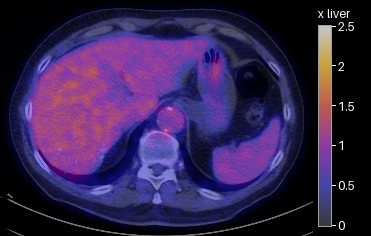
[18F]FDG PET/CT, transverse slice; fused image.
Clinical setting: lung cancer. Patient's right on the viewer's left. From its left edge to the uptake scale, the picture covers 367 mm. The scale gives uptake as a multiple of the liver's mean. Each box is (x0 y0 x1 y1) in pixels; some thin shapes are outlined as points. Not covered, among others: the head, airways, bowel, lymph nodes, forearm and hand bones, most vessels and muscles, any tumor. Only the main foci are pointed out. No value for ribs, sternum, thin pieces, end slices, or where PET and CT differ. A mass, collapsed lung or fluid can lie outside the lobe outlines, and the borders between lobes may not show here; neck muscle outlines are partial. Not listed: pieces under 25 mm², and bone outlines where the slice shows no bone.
Level of the lung bases and upper abdomen.
Liver, (32 34 212 173), here 1.1 times the whole liver's mean. The left lower lobe is at outline 181,146 185,149 191,165 208,180 228,186 248,184 227,190 215,190 197,184 188,171. Right lower lobe at outline 141,125 143,129 134,153 116,179 99,184 86,184 64,177 66,174 76,177 95,176 111,171 127,156 132,136 and (54 169 61 175). Spleen, (213 118 280 184), mean uptake 0.9 times the liver's. Stomach (185 45 235 133): mean uptake 0.6 times the liver's. The aorta is at (156 108 184 131), mean uptake 0.9 times the liver's. Inferior vena cava: (123 110 139 124). Left deep back muscles (162 184 209 209): mean uptake 0.3 times the liver's. The right deep back muscles are at (105 182 150 204), mean uptake 0.3 times the liver's. Vertebrae (parts of three levels): (141 131 176 148) and (141 157 171 165) and (141 166 149 172) and (165 170 172 172) and (138 172 177 188) and (153 193 160 203). Right ribs at (38 58 49 72) and (26 102 30 120) and (35 152 49 173) and (92 185 112 194). Left ribs: (269 62 279 75) and (284 105 289 120) and (269 151 282 170) and (198 189 219 199).